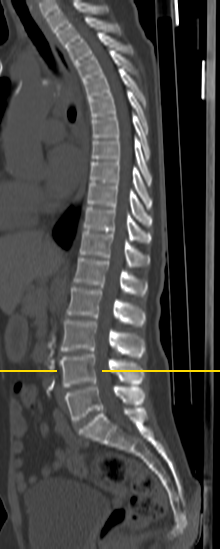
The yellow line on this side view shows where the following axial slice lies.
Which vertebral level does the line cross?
Level: L4.
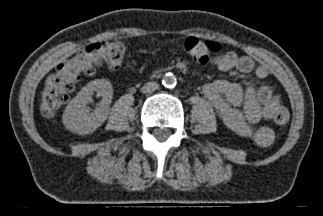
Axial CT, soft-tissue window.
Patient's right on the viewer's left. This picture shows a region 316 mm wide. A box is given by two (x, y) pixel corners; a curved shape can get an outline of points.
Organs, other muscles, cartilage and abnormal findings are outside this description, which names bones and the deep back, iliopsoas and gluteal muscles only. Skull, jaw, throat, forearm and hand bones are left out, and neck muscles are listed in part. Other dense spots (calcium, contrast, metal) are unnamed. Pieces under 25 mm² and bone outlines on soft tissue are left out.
Labeled structures:
L4 vertebra: (142, 94)-(185, 176)
Left deep back muscles: (168, 147)-(227, 189)
Right deep back muscles: (89, 145)-(154, 187)
Left psoas: (191, 97)-(214, 132)
Right psoas: (106, 94)-(136, 130)